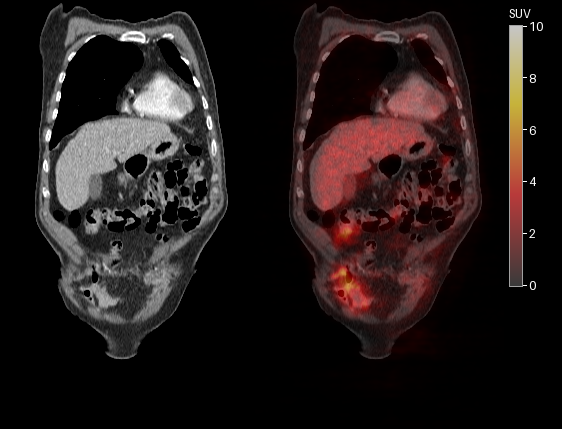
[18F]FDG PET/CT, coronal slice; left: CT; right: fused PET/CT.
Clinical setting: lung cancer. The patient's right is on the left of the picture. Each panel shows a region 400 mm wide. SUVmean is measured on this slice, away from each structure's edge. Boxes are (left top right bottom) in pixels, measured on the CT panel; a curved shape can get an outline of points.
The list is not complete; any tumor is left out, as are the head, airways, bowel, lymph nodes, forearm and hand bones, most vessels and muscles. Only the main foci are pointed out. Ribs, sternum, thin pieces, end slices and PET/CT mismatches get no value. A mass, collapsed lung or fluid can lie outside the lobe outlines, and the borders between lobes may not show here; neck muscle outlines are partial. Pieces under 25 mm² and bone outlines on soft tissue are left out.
The plane lies in the front part of the trunk.
[{"structure": "gallbladder", "location": "(88 174 101 198)", "uptake": "SUVmean 2.3, similar to the liver"}, {"structure": "liver", "location": "(55 118 170 209)", "uptake": "SUVmean 2.5"}, {"structure": "right lower lobe", "location": "(49 141 58 149)"}, {"structure": "right middle lobe", "location": "(51 82 123 141)", "uptake": "SUVmean 0.3, well below the liver"}, {"structure": "left upper lobe", "location": "outline 159,41 165,41 175,49 179,59 187,67 191,83 185,81 172,66 168,65 158,44", "uptake": "SUVmean 0.4, well below the liver"}, {"structure": "right upper lobe", "location": "(62 36 142 89)", "uptake": "SUVmean 0.2, well below the liver"}, {"structure": "stomach", "location": "(120 135 178 181)", "uptake": "SUVmean 0.8, well below the liver"}, {"structure": "myocardium", "location": "(173 90 193 113)", "uptake": "SUVmean 1.7, below the liver"}, {"structure": "right atrium", "location": "(121 101 129 110)"}, {"structure": "right ventricle", "location": "(134 71 183 121)", "uptake": "SUVmean 1.5, below the liver"}, {"structure": "sternum", "location": "(122 30 145 42)"}, {"structure": "right ribs", "location": "(85 36 94 40) and (69 52 75 61) and (60 73 64 81) and (57 92 61 100) and (53 111 57 119) and (46 131 50 141) and (43 161 47 171) and (43 189 48 196)"}, {"structure": "left ribs", "location": "(165 34 172 38) and (180 58 187 65) and (193 77 198 87) and (201 97 206 108) and (206 116 211 128) and (212 141 215 154)"}]
There is also increased uptake at (79 268 104 295) and (84 229 98 237) (brightest of these: peak SUV 5.7 in this picture), outside the named organs.